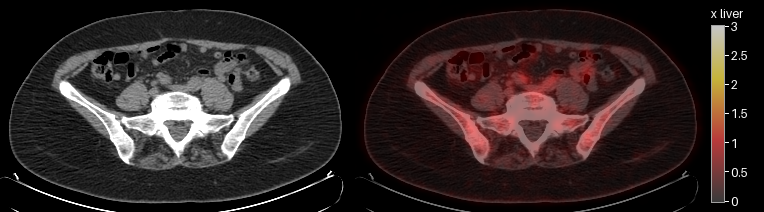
18F-FDG PET/CT, axial view; CT on the left, PET fused with CT on the right.
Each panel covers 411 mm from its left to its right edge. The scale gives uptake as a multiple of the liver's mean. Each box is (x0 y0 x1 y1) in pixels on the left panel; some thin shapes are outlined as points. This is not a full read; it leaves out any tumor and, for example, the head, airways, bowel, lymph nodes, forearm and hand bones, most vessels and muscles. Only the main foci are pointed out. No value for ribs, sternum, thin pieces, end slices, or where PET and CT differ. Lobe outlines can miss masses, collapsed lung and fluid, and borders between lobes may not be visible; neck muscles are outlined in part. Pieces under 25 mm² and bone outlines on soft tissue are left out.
Lower abdomen, at the iliac crests.
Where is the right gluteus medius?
Outline 70,101 92,113 103,125 107,136 101,135 73,109 69,104.
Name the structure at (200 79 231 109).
Left psoas muscle, about 0.3 x liver.
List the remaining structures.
Right paraspinal muscles: (138 143 173 169); about 0.3 x liver
Right iliac bone: outline 63,81 88,102 114,116 133,144 129,163 120,157 100,119 62,93 60,84; about 0.8 x liver
Sacrum: outline 158,107 199,109 208,115 231,115 232,120 216,131 193,136 177,155 161,135 148,134 127,127 122,122 123,118 147,115; about 0.7 x liver
Left iliac bone: outline 286,78 289,81 287,91 254,117 234,153 228,158 222,150 226,135 244,112; about 0.8 x liver
Left iliac vein: (170 85 191 92)
Right common iliac vein: (149 87 158 96)
Vertebra: (155 92 199 108)
Left gluteus medius: outline 277,99 281,101 278,110 258,131 249,135 248,130 254,120; about 0.2 x liver
Left iliac artery: (188 77 200 90)
Right common iliac artery: (158 76 170 84)
Left paraspinal muscles: (185 143 218 166); about 0.3 x liver
Right iliacus muscle: (91 100 112 111)
Right psoas muscle: (117 83 147 109); about 0.5 x liver